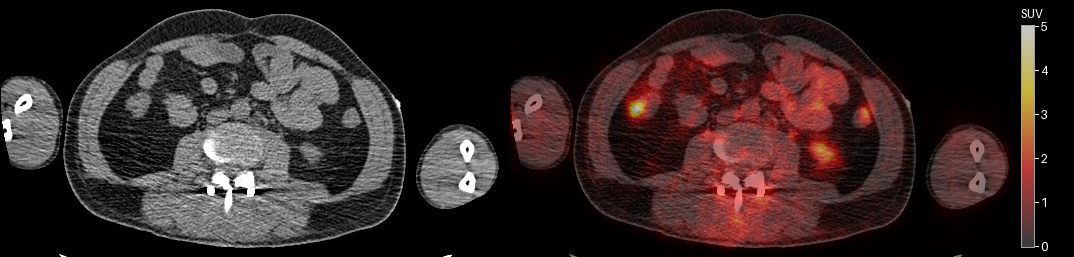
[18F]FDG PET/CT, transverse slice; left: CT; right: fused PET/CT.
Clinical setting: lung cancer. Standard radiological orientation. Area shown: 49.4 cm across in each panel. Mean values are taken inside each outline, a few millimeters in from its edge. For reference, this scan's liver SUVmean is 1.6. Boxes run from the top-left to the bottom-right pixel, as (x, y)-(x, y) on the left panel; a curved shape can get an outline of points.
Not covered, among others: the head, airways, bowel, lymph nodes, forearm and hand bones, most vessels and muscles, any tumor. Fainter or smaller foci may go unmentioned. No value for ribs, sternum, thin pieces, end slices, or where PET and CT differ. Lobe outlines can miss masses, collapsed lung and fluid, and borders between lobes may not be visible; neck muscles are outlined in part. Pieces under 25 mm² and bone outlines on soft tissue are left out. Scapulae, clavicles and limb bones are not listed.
Abdomen.
Left kidney at (300, 144)-(320, 161). Aorta, (231, 99)-(250, 118), SUVmean about 1.1, below the liver. Inferior vena cava: (208, 110)-(230, 123). Left deep back muscles (235, 191)-(305, 236): SUVmean about 1.0. Right deep back muscles, (146, 190)-(223, 233), SUVmean about 0.8. Left psoas, (264, 131)-(288, 176), SUVmean about 0.9. Right psoas (174, 131)-(203, 170): SUVmean about 0.8. Vertebrae (parts of two levels): (204, 142)-(212, 158) and (247, 172)-(252, 183) and (213, 173)-(231, 209) and (235, 175)-(249, 186).
Further areas of uptake in the abdomen or pelvis: (122, 105)-(131, 113); peak over SUV 5, where the scale ends.